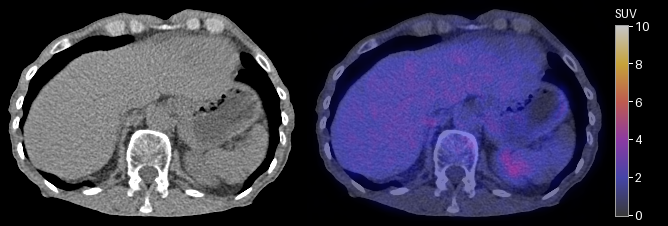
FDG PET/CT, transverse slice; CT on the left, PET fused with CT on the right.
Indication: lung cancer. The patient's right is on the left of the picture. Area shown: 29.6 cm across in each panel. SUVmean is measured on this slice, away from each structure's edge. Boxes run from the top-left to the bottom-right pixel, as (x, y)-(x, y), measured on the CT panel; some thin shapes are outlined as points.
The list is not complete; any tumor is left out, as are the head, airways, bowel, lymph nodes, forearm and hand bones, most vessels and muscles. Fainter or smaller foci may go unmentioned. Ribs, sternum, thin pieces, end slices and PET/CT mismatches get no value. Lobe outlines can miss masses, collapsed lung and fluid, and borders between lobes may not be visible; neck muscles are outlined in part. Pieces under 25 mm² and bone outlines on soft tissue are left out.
Level of the lung bases and upper abdomen.
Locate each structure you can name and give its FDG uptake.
[{"structure": "left kidney", "location": "(187, 155)-(210, 181)", "uptake": "SUVmean 2.6"}, {"structure": "liver", "location": "(23, 42)-(226, 178)", "uptake": "SUVmean 2.2"}, {"structure": "left lower lobe", "location": "outline (244, 69) (261, 69) (266, 73) (278, 95) (281, 116) (272, 160) (247, 188) (248, 179) (264, 163) (270, 151) (271, 124) (259, 90) (237, 78)"}, {"structure": "right lower lobe", "location": "outline (72, 49) (77, 51) (74, 56) (41, 83) (24, 112) (23, 103) (35, 74) (54, 56) and (45, 175)-(69, 188)"}, {"structure": "right middle lobe", "location": "(74, 37)-(128, 51)"}, {"structure": "left upper lobe", "location": "(242, 55)-(257, 68)"}, {"structure": "spleen", "location": "(205, 125)-(267, 183)", "uptake": "SUVmean 1.8"}, {"structure": "stomach", "location": "(177, 84)-(259, 148)", "uptake": "SUVmean 1.6"}, {"structure": "myocardium", "location": "(222, 61)-(230, 69)"}, {"structure": "right ventricle", "location": "(203, 47)-(210, 55)"}, {"structure": "aorta", "location": "(147, 107)-(170, 128)", "uptake": "SUVmean 1.9"}, {"structure": "left deep back muscles", "location": "(154, 190)-(212, 214)", "uptake": "SUVmean 0.8"}, {"structure": "right deep back muscles", "location": "(94, 189)-(141, 211)", "uptake": "SUVmean 0.7"}, {"structure": "vertebrae (parts of two levels)", "location": "(127, 130)-(170, 197) and (140, 198)-(150, 211)", "uptake": "SUVmean 2.0"}, {"structure": "right ribs", "location": "(51, 39)-(69, 52) and (26, 65)-(36, 78) and (17, 96)-(22, 108) and (13, 116)-(19, 128) and (17, 142)-(22, 158) and (45, 179)-(56, 191) and (83, 189)-(99, 194)"}, {"structure": "left ribs", "location": "(256, 55)-(269, 69) and (277, 87)-(284, 98) and (282, 112)-(287, 123) and (280, 132)-(284, 143) and (270, 158)-(276, 171) and (236, 187)-(250, 198) and (187, 190)-(202, 195)"}]